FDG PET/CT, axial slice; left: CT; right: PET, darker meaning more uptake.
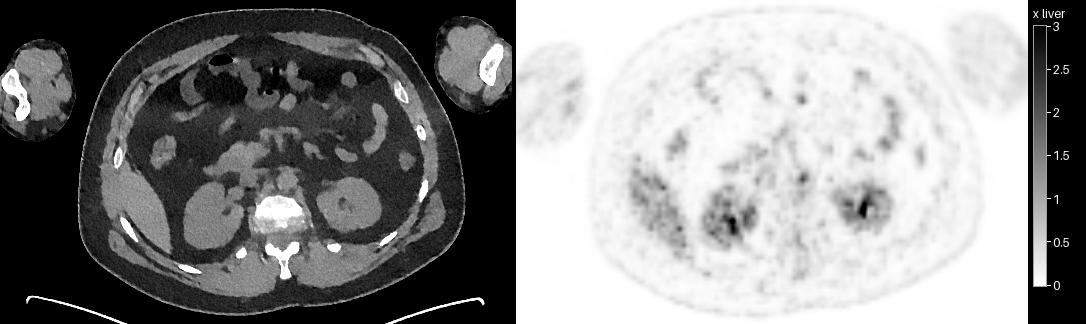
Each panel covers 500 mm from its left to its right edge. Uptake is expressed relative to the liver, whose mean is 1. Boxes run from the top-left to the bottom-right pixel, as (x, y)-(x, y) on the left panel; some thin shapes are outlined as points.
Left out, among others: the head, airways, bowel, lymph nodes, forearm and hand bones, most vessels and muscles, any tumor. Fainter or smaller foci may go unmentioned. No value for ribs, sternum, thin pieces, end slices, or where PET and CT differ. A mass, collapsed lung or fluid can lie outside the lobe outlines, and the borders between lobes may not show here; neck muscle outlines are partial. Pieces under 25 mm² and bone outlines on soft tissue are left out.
Abdomen.
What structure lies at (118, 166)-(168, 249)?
Liver, here 1.0 times the whole liver's mean.
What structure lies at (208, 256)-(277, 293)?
Right deep back muscles, mean uptake 0.2 times the liver's.
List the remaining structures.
Aorta: (276, 170)-(297, 189); mean uptake 1.3 times the liver's
Left deep back muscles: (291, 247)-(365, 284); mean uptake 0.2 times the liver's
Right ribs: (114, 148)-(122, 167) and (121, 217)-(137, 241) and (237, 248)-(247, 258) and (178, 265)-(200, 272)
Left kidney: (318, 178)-(381, 229); mean uptake 1.2 times the liver's
Vertebrae (parts of two levels): (253, 196)-(303, 234) and (292, 241)-(300, 249) and (265, 244)-(272, 252) and (267, 246)-(298, 278); mean uptake 0.5 times the liver's
Inferior vena cava: (241, 169)-(261, 183); mean uptake 0.6 times the liver's
Pancreas: (224, 141)-(268, 169); mean uptake 0.6 times the liver's
Left humerus: (480, 43)-(504, 85); mean uptake 0.2 times the liver's
Right kidney: (183, 183)-(241, 248); mean uptake 1.2 times the liver's
Left ribs: (395, 82)-(407, 103) and (417, 125)-(425, 140) and (420, 181)-(427, 201) and (380, 231)-(396, 246) and (326, 244)-(340, 251)
Right humerus: (1, 67)-(29, 120); mean uptake 0.3 times the liver's
Increased uptake in or close to the left kidney lies at (342, 196)-(355, 217); peak above 3 times the liver's mean, the top of the scale. On PET there is increased uptake at (208, 215)-(221, 234), in or next to the right kidney (peak above 3 times the liver's mean, the top of the scale).